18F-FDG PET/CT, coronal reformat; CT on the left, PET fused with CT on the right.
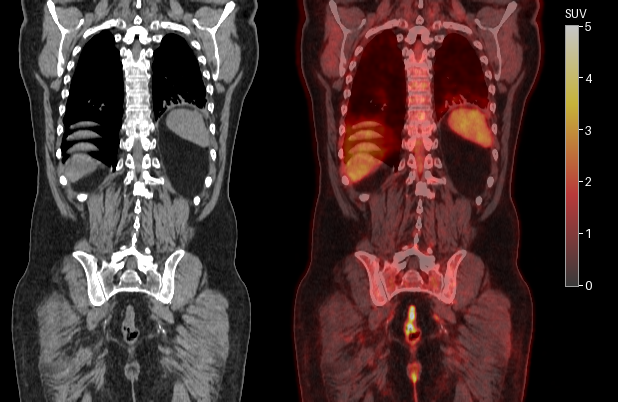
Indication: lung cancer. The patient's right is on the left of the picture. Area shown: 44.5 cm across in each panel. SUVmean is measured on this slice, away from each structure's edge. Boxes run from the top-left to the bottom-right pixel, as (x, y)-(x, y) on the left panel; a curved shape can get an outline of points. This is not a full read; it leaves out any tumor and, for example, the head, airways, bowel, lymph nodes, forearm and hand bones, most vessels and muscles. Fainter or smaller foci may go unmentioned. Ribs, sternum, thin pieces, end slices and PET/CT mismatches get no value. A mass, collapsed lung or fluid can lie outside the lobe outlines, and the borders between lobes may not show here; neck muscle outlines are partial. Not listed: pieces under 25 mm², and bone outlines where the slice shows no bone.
The plane lies in the back part of the trunk.
Liver (66, 154)-(97, 182) and (75, 144)-(89, 148) and (77, 132)-(89, 136): SUVmean 2.5. Left lower lobe (152, 35)-(204, 118): SUVmean 0.8, well below the liver. The right lower lobe is at (63, 51)-(122, 168) and (63, 144)-(71, 150) and (63, 132)-(71, 138), SUVmean 0.8, well below the liver. The right upper lobe is at (79, 32)-(114, 62), SUVmean 0.8, well below the liver. Spleen (166, 109)-(208, 146): SUVmean 2.5, similar to the liver. Left deep back muscles, (140, 188)-(183, 250) and (141, 0)-(161, 27), SUVmean 0.8. Right deep back muscles, (90, 188)-(132, 255) and (113, 0)-(134, 27), SUVmean 0.7. Left gluteus maximus (174, 290)-(226, 401): SUVmean 0.7. Right gluteus maximus (37, 293)-(102, 401): SUVmean 0.6. Left gluteus medius (175, 255)-(202, 306): SUVmean 0.8. Right gluteus medius, (60, 256)-(86, 303) and (54, 276)-(59, 280), SUVmean 0.6. The left ilium is at (159, 249)-(183, 303), SUVmean 1.6. Right ilium (73, 251)-(104, 304): SUVmean 1.5. Sacrum, (97, 260)-(160, 299), SUVmean 1.6. Left scapula outline (229, 2) (233, 4) (232, 10) (217, 26) (214, 33) (218, 69) (216, 78) (213, 78) (216, 73) (217, 63) (212, 35) (205, 29) (199, 29) (194, 24) (194, 21) (204, 28) (212, 28) (217, 24): SUVmean 0.6. Right scapula at outline (49, 0) (53, 4) (58, 24) (66, 30) (75, 28) (82, 21) (78, 29) (66, 32) (62, 39) (61, 74) (57, 73) (57, 65) (62, 35) (49, 11) (47, 4). Vertebrae (parts of 17 levels) (136, 0)-(140, 8) and (134, 16)-(140, 24) and (116, 19)-(124, 29) and (150, 21)-(158, 29) and (126, 26)-(147, 36) and (123, 35)-(133, 43) and (139, 35)-(150, 45) and (125, 51)-(133, 64) and (137, 51)-(145, 64) and (125, 65)-(147, 78) and (125, 79)-(147, 94) and (126, 93)-(148, 106) and (125, 109)-(150, 122) and (125, 123)-(150, 138) and (125, 139)-(132, 150) and (141, 139)-(149, 150) and (125, 154)-(133, 168) and (142, 154)-(149, 168) and (124, 172)-(129, 183) and (144, 172)-(162, 183) and (133, 181)-(147, 196) and (148, 193)-(152, 197) and (134, 200)-(140, 211) and (134, 218)-(138, 229) and (132, 233)-(135, 245) and (145, 248)-(148, 252) and (114, 248)-(149, 262): SUVmean 1.7. Right ribs at outline (109, 19) (114, 19) (115, 25) (105, 27) (104, 29) (98, 29) (97, 31) (91, 32) (84, 38) (84, 33) (88, 28) (97, 28) and (115, 35)-(120, 41) and (120, 46)-(125, 57) and (73, 47)-(79, 55) and (67, 61)-(72, 71) and (63, 75)-(68, 83) and (62, 90)-(67, 97) and (59, 105)-(64, 115) and (57, 126)-(61, 134) and (119, 140)-(123, 148) and (56, 149)-(59, 159) and (116, 160)-(122, 169) and (60, 176)-(65, 185) and (77, 195)-(85, 201). Left ribs: (162, 23)-(189, 34) and (152, 35)-(161, 41) and (192, 42)-(199, 50) and (146, 47)-(151, 57) and (198, 56)-(204, 64) and (146, 61)-(148, 67) and (203, 72)-(208, 78) and (207, 86)-(212, 94) and (208, 104)-(212, 113) and (210, 125)-(214, 134) and (151, 125)-(153, 129) and (150, 140)-(154, 148) and (211, 149)-(214, 159) and (152, 158)-(158, 168) and (206, 177)-(210, 187) and (194, 197)-(198, 204).
There is increased uptake outside the named organs at (127, 307)-(131, 318) and (125, 323)-(130, 331) (brightest of these: peak above SUV 5, the top of the scale).